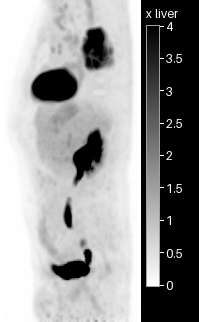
FDG PET of the trunk, maximum intensity projection, lateral view, front of the body on the left, shoulders to thighs, in inverted gray scale.
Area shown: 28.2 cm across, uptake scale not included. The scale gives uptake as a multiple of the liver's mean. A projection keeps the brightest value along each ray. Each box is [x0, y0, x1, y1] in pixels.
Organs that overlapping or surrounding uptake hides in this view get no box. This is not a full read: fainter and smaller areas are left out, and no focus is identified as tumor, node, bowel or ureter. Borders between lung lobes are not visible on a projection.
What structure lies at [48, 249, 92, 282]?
Urinary bladder, peak above 4 times the liver's mean, the top of the scale.
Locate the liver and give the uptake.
At [31, 97, 113, 182]; projected value about 1.1 x the liver's mean.
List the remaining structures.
Heart: [29, 61, 84, 107]; peak above 4 times the liver's mean, the top of the scale
Kidney region: [72, 126, 108, 182]; peak above 4 times the liver's mean, the top of the scale
Increased uptake at the level of the chest covers [79, 26, 114, 70] (peak above 4 times the liver's mean, the top of the scale).
Further increased uptake at [62, 199, 73, 227] (peak above 4 times the liver's mean, the top of the scale) lies outside the named organs, though on this projection it may overlap them.